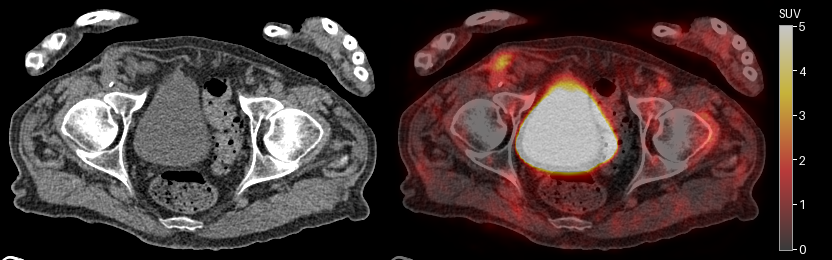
FDG PET/CT, axial slice; left: CT; right: fused PET/CT.
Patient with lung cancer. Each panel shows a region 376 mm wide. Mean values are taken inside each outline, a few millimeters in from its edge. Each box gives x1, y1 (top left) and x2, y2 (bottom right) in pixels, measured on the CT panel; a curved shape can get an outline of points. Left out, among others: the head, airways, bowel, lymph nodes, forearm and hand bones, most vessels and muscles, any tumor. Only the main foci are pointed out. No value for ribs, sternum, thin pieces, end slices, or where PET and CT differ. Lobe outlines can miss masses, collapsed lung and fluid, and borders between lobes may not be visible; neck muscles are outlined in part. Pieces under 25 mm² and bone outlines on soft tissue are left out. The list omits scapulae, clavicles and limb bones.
Pelvis.
Left iliac or femoral artery: x1=270 y1=81 x2=283 y2=92. Right iliac or femoral artery: x1=100 y1=73 x2=115 y2=86. Left iliac or femoral vein: x1=256 y1=86 x2=267 y2=97. Right iliac or femoral vein at x1=116 y1=83 x2=126 y2=89. Left gluteus maximus, x1=207 y1=176 x2=347 y2=235, SUVmean about 0.6. Right gluteus maximus, outline 37,167 93,184 146,213 158,229 145,231 89,206 47,199 40,194 33,180 33,170, SUVmean about 0.6. Right gluteus medius x1=20 y1=119 x2=49 y2=165: SUVmean about 0.5. The right gluteus minimus is at x1=40 y1=115 x2=58 y2=151. The left iliopsoas is at x1=285 y1=87 x2=318 y2=105, SUVmean about 0.6. Right iliopsoas x1=68 y1=75 x2=98 y2=91: SUVmean about 0.6. Left hip bone x1=239 y1=95 x2=297 y2=191: SUVmean about 0.7. The right hip bone is at outline 113,92 128,95 146,92 144,102 130,116 121,146 121,160 129,181 127,186 115,175 90,165 79,155 80,150 103,144 113,121 117,122 116,112 113,109 108,111 100,102, SUVmean about 0.5. Sacrum at x1=164 y1=216 x2=198 y2=229.
Further areas of uptake in the abdomen or pelvis: x1=127 y1=86 x2=227 y2=172; peak over SUV 5, where the scale ends.